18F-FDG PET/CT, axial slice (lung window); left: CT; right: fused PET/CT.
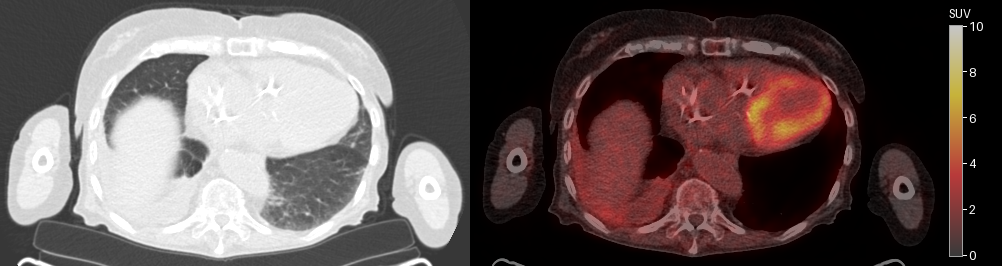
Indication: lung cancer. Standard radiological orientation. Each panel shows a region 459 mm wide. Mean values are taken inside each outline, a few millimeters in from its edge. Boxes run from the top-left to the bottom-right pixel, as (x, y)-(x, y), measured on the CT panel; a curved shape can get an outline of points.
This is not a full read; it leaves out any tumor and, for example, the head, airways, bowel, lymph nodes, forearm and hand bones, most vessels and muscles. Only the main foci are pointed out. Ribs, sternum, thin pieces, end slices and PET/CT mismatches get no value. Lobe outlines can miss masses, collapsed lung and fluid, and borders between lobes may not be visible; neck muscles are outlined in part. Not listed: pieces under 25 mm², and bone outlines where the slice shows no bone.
Level of the lung bases and upper abdomen.
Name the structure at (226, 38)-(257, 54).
Sternum.
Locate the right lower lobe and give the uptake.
At (170, 118)-(209, 178) and outline (144, 84) (152, 87) (153, 97) (142, 98) (118, 118) (110, 136) (113, 144) (110, 148) (105, 140) (107, 112); SUVmean about 0.7, well below the liver.
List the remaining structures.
Left deep back muscles: (225, 233)-(275, 249); SUVmean about 1.2
Right ventricle: (228, 58)-(324, 108); SUVmean about 1.8, similar to the liver
Right middle lobe: outline (165, 53) (195, 53) (196, 55) (207, 56) (207, 58) (201, 61) (186, 78) (186, 106) (184, 107) (183, 117) (178, 117) (174, 114) (169, 104) (154, 97) (153, 87) (144, 83) (106, 112) (104, 128) (104, 115) (108, 99) (121, 79) (142, 61) (151, 58) (158, 58); SUVmean about 0.5, well below the liver
Left ventricle: (264, 84)-(347, 141); SUVmean about 3.8, well above the liver
Right deep back muscles: (173, 232)-(215, 248); SUVmean about 1.3
Left lower lobe: (261, 142)-(367, 231); SUVmean about 0.3, well below the liver
Right atrium: (188, 73)-(249, 138); SUVmean about 1.8, similar to the liver
Myocardium: outline (321, 75) (341, 79) (354, 90) (357, 96) (354, 117) (343, 131) (317, 148) (282, 151) (271, 143) (270, 138) (306, 141) (332, 129) (347, 112) (347, 93) (334, 83) (315, 84) (278, 104) (264, 123) (254, 115) (254, 107) (270, 93) (301, 79); SUVmean about 3.0, above the liver
Left ribs: (350, 76)-(364, 94) and (371, 110)-(378, 126) and (370, 145)-(377, 164) and (353, 182)-(364, 205) and (241, 209)-(269, 233) and (302, 224)-(330, 240)
Liver: (117, 102)-(173, 201); SUVmean about 1.9
Right humerus: (33, 147)-(52, 172); SUVmean about 0.4
Vertebrae (parts of two levels): (193, 178)-(249, 238) and (214, 241)-(223, 252); SUVmean about 1.7
Right ribs: (141, 49)-(153, 58) and (102, 78)-(113, 97) and (90, 110)-(98, 129) and (90, 142)-(96, 163) and (91, 176)-(101, 198) and (165, 209)-(201, 232) and (111, 213)-(135, 232)
Left upper lobe: (339, 99)-(370, 157); SUVmean about 0.8, below the liver
Left humerus: (419, 176)-(439, 199); SUVmean about 0.5
Aorta: (219, 150)-(269, 198); SUVmean about 1.7, similar to the liver